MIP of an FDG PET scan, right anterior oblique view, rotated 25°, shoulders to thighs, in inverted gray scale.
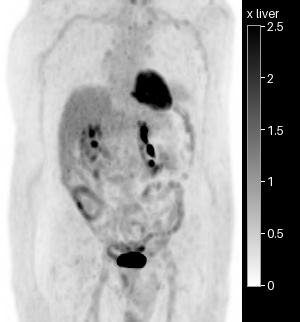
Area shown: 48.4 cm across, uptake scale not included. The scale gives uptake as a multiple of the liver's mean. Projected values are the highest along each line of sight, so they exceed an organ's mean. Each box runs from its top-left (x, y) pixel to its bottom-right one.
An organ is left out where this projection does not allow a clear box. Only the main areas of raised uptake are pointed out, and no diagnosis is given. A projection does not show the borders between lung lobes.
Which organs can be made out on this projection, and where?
Heart (103, 64) to (174, 117): peak over 2.5 x liver, where the scale ends. Liver (56, 85) to (165, 170): projected value about 1.1 x the liver's mean. The left kidney is at (132, 119) to (166, 182), peak over 2.5 x liver, where the scale ends. The right kidney is at (67, 121) to (106, 167), peak over 2.5 x liver, where the scale ends. Urinary bladder, (114, 249) to (148, 270), peak over 2.5 x liver, where the scale ends.
Further increased uptake at (136, 246) to (145, 252) and (77, 201) to (83, 209) (brightest of these: peak over 2.5 x liver, where the scale ends) lies outside the named organs, though on this projection it may overlap them.